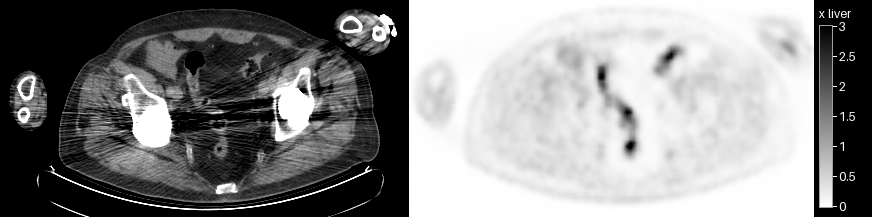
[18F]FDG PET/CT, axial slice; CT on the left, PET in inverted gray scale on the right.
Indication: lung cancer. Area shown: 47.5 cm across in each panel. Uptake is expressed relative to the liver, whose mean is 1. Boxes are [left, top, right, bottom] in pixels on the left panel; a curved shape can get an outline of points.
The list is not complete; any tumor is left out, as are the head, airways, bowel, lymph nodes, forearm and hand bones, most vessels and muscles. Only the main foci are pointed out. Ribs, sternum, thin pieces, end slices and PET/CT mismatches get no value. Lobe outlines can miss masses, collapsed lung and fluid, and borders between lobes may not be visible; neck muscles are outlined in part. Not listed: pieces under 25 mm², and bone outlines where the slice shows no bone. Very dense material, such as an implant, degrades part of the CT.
Pelvic level.
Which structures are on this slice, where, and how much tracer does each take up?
The left external iliac or femoral artery is at [268, 75, 275, 86]. The right external iliac artery is at [167, 87, 173, 95]. Left external iliac vein at [258, 81, 269, 95]. The right external iliac vein is at [172, 89, 181, 100]. Left gluteus maximus, outline 342,124 349,126 349,136 333,156 276,182 263,184 256,180 257,174 264,167 286,152, about 0.3 x liver. Right gluteus maximus, outline 93,131 114,147 128,148 181,169 201,187 195,190 178,188 111,168 89,148 89,138, about 0.4 x liver. Left gluteus medius: [340, 76, 348, 92]. Right gluteus medius [82, 83, 116, 134]: about 0.4 x liver. Left gluteus minimus at [317, 88, 328, 110] and [320, 70, 325, 76]. Right gluteus minimus [99, 77, 121, 115]: about 0.4 x liver. Left iliopsoas muscle, [278, 53, 315, 83], about 0.4 x liver. Right iliopsoas muscle, outline 116,64 130,66 151,75 162,88 162,95 151,93 135,76 117,72 114,69, about 0.5 x liver. Left pelvic bone, [274, 68, 313, 140], about 0.3 x liver. The right pelvic bone is at [122, 75, 170, 146], about 0.4 x liver. Coccyx or lowest sacrum at [216, 184, 236, 193]. The left femur is at [293, 102, 299, 108]. Right femur [140, 118, 165, 147]: about 0.4 x liver.
There is increased uptake outside the named organs at [189, 67, 195, 85], [217, 141, 225, 151], [214, 108, 222, 118] and [256, 51, 265, 61] (brightest of these: peak above the display maximum of 3 x liver).